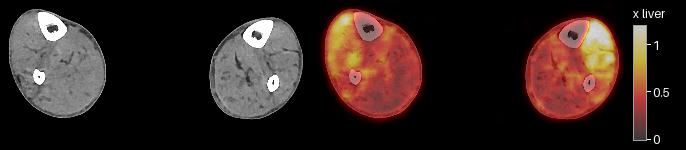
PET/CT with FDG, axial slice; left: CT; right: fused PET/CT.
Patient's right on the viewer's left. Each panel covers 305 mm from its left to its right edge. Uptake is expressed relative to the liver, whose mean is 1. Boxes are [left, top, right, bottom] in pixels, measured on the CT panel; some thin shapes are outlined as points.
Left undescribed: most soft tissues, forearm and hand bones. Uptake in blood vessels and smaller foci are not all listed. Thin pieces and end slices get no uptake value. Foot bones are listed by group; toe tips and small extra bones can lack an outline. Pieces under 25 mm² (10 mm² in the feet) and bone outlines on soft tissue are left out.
Lower legs.
On this slice:
Left fibula: [267, 74, 278, 92]
Right fibula: [33, 70, 45, 84]
Left tibia: [244, 19, 273, 49]; mean uptake 0.1 times the liver's
Right tibia: [38, 11, 66, 41]; mean uptake 0.1 times the liver's
A focus of increased uptake lies in the left lower leg, next to the left tibia, at [266, 20, 298, 69]; peak above 1.2 times the liver's mean, the top of the scale. A blood vessel, other physiologic uptake, inflammation or a lesion can look like this.